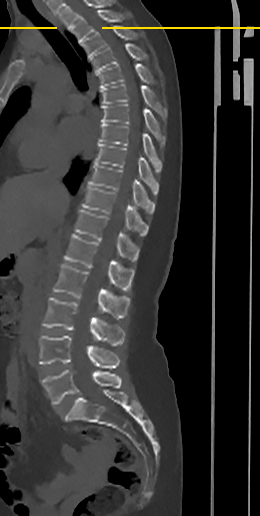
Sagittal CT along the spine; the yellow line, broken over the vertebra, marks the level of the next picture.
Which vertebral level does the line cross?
Level: T2.
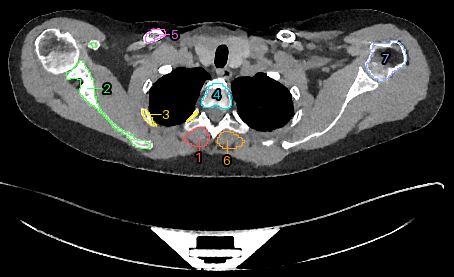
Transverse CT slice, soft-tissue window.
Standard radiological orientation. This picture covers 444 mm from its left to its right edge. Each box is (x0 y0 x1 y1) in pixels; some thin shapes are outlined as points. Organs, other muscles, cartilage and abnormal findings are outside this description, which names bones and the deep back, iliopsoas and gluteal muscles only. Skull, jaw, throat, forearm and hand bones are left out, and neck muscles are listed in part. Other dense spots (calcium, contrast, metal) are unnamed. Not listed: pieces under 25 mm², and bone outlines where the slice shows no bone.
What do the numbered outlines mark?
1: right deep back muscles
2: right scapula
3: right 3rd rib
4: T2 vertebra
5: right clavicle
6: left deep back muscles
7: left humerus
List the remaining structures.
Part of T1: (212 79 225 84)
Part of T3: outline 203,111 214,128 223,121 227,112 231,120 242,126 243,131 223,131 212,142 211,135 203,128 188,128 188,123 197,119
Left 1st rib: (267 72 279 79)
Left 2nd rib: (290 87 298 99)
Left 3rd rib: (290 110 299 126) and (234 114 248 127)
Right 1st rib: (159 66 172 74)
Right 2nd rib: (143 80 152 93)
Left clavicle: (275 29 294 41)
Right humerus: (36 28 79 73)
Left scapula: outline 360,68 365,68 377,80 377,87 352,99 325,133 284,148 284,142 300,142 329,127 340,113